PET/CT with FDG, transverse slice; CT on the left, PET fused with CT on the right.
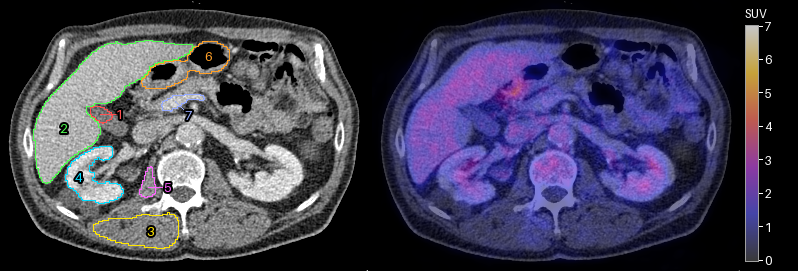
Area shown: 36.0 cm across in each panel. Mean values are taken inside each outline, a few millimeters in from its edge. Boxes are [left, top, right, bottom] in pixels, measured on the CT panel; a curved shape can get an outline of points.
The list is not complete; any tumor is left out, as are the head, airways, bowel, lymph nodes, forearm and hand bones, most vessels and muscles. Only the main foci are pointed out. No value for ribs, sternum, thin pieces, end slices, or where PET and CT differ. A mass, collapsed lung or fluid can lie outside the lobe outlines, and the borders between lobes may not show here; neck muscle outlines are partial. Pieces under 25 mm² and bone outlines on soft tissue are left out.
The slice passes through the abdomen.
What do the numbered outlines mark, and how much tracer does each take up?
1: gallbladder
2: liver, SUVmean 2.0
3: right deep back muscles, SUVmean 0.8
4: right kidney, SUVmean 1.6
5: right psoas, SUVmean 1.0
6: stomach, SUVmean 0.8
7: portal and splenic vein
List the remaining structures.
Left kidney: [228, 144, 303, 200]; SUVmean 1.9
Pancreas: outline 190,77 212,78 215,81 214,91 172,94 161,101 161,110 148,108 147,103 174,91; SUVmean 1.0
Aorta: [176, 123, 201, 145]; SUVmean 1.9
Inferior vena cava: [133, 120, 161, 143]; SUVmean 1.9
Left deep back muscles: [190, 206, 264, 245]; SUVmean 0.7
Left psoas: [207, 161, 229, 194]; SUVmean 1.0
Vertebra: [142, 151, 204, 233]; SUVmean 2.1
Right ribs: [24, 127, 32, 154] and [56, 204, 77, 217]
Left ribs: [335, 123, 343, 148] and [298, 192, 318, 210]